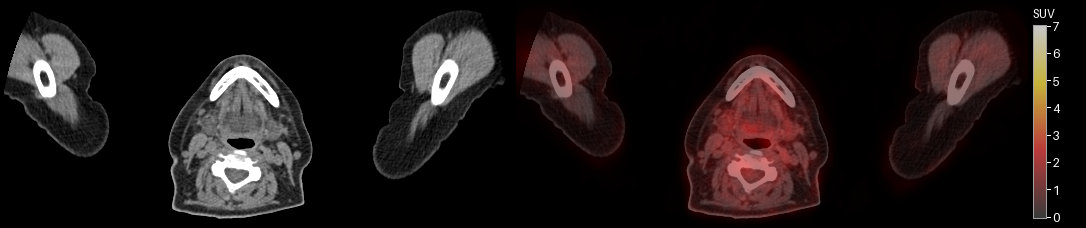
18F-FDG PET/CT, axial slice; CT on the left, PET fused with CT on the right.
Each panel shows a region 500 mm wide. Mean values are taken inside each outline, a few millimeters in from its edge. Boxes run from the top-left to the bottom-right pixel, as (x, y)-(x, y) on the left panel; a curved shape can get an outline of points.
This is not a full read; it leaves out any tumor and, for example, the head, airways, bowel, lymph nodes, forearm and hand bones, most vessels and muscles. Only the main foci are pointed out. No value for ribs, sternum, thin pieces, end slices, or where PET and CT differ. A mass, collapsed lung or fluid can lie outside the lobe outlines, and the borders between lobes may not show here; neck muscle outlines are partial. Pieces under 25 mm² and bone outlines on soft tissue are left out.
Level of the middle cervical spine.
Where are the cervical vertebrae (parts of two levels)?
At (235, 150)-(245, 154) and (212, 155)-(260, 192).
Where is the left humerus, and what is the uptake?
At (431, 59)-(458, 105); SUVmean 0.7.
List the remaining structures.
Right humerus: (33, 60)-(55, 97); SUVmean 0.9